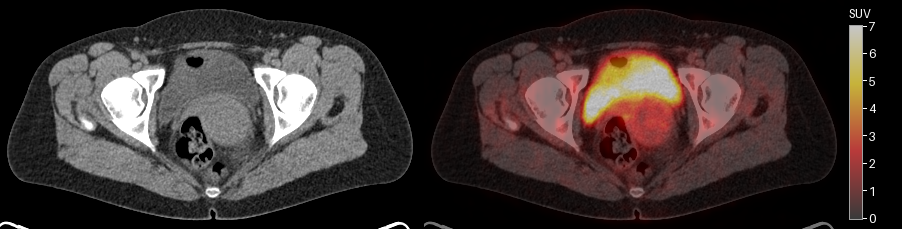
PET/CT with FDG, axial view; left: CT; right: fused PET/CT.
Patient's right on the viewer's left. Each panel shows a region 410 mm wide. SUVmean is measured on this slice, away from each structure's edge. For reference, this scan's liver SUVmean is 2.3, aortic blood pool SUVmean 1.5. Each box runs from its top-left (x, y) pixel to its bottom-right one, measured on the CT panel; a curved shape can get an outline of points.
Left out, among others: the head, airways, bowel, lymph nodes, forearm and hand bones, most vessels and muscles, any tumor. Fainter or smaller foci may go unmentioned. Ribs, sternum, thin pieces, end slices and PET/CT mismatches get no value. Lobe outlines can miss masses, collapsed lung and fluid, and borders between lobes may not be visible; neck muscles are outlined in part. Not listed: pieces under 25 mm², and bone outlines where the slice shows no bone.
Pelvis.
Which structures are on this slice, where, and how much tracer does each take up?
Structures:
Bladder: (198, 54) to (259, 102) and (162, 78) to (184, 107); peak above the display maximum of SUV 7
Left external iliac or femoral artery: (272, 48) to (279, 56)
Right external iliac or femoral artery: (130, 51) to (139, 59)
Left external iliac or femoral vein: (263, 53) to (272, 62)
Right external iliac or femoral vein: (140, 56) to (146, 62)
Left gluteus maximus: (237, 120) to (362, 195); mean SUV 0.4
Right gluteus maximus: (60, 128) to (192, 199); mean SUV 0.5
Left gluteus medius: (326, 73) to (357, 125); mean SUV 0.6
Right gluteus medius: (55, 86) to (82, 127); mean SUV 0.9
Left gluteus minimus: (315, 68) to (336, 118); mean SUV 0.8
Right gluteus minimus: (78, 100) to (88, 116)
Left iliopsoas muscle: (278, 43) to (314, 70); mean SUV 0.5
Right iliopsoas muscle: (98, 51) to (129, 70); mean SUV 0.4
Left pelvic bone around the acetabulum: outline (253, 68) (274, 68) (285, 73) (280, 84) (272, 88) (272, 98) (289, 111) (309, 109) (306, 118) (296, 128) (271, 145) (275, 117) (266, 91) (253, 75); mean SUV 1.3
Right pelvic bone around the acetabulum: outline (161, 68) (165, 69) (165, 76) (152, 96) (146, 125) (150, 148) (121, 130) (113, 120) (136, 114) (146, 95) (144, 88) (141, 92) (132, 81) (133, 74); mean SUV 1.4
Coccyx or lowest sacrum: (206, 186) to (219, 196)
Left femur: (277, 74) to (316, 115); mean SUV 0.6
Right femur: (101, 77) to (144, 120) and (82, 119) to (92, 129); mean SUV 0.7
Increased uptake in or close to the bladder lies at (160, 56) to (256, 122); peak above the display maximum of SUV 7.